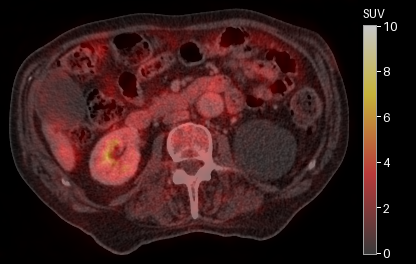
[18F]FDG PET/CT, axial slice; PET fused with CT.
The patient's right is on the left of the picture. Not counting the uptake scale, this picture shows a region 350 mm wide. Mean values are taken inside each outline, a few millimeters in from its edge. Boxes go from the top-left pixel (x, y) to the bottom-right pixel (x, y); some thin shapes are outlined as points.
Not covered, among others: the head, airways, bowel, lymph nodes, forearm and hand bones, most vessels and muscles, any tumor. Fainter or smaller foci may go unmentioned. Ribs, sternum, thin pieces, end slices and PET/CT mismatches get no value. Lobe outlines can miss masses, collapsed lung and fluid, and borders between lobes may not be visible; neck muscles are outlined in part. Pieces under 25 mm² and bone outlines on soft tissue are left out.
Abdomen.
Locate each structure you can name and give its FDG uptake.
Gallbladder (39, 72) to (84, 128): mean SUV 1.0. The right kidney is at (89, 127) to (138, 185), mean SUV 3.5. Liver (41, 118) to (75, 171): mean SUV 2.5. Pancreas: (155, 93) to (172, 103). Aorta (198, 93) to (223, 117): mean SUV 2.3. The IVC is at (164, 109) to (188, 123). The left paraspinal muscles are at (202, 178) to (257, 220), mean SUV 1.1. Right paraspinal muscles (129, 186) to (188, 225): mean SUV 1.2. Left psoas muscle: (216, 135) to (229, 160). Right psoas muscle: (149, 136) to (161, 168). The vertebra is at outline (187, 122) (203, 125) (208, 130) (212, 161) (229, 169) (221, 172) (212, 169) (209, 178) (198, 182) (197, 217) (192, 214) (189, 187) (183, 181) (175, 183) (173, 175) (176, 170) (181, 170) (194, 176) (204, 166) (204, 161) (200, 158) (175, 161) (167, 148) (170, 132), mean SUV 2.5. Right rib: (62, 179) to (69, 185). The left rib is at (309, 162) to (314, 168).
On PET there is increased uptake at (102, 139) to (118, 165), in or next to the right kidney (SUV up to 6.0 here).